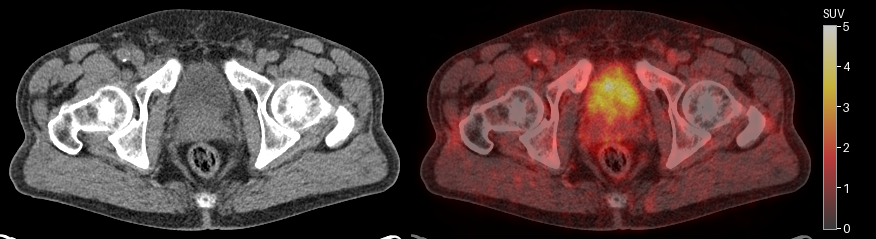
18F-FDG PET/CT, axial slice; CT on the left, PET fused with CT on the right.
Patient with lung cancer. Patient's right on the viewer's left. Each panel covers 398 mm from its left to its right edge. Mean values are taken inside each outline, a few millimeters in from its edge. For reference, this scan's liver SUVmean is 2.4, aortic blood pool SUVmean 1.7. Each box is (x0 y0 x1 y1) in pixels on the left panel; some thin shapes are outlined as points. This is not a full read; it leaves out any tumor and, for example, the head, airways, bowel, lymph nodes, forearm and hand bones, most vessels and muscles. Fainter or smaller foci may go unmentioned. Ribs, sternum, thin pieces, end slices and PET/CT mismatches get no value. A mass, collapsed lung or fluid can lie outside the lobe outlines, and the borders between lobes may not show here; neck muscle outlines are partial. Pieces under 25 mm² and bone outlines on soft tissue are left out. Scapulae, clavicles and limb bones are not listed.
The slice passes through the pelvis.
The left iliac or femoral artery is at (268 51 278 61). Right iliac or femoral artery at (118 48 129 61). The left iliac or femoral vein is at (256 51 267 65). Right iliac or femoral vein at (132 49 144 64). Left gluteus maximus, (227 137 380 210), SUVmean 0.7. Right gluteus maximus, (30 151 181 211), SUVmean 0.7. Left iliopsoas (279 51 315 77): SUVmean 0.8. Right iliopsoas, (84 54 118 79), SUVmean 0.9. The left hip bone is at outline 230,60 267,78 274,85 266,98 266,113 273,120 277,118 294,128 298,134 294,144 260,168 255,165 262,137 258,102 251,91 239,90 228,81 224,63, SUVmean 1.0. Right hip bone outline 172,58 181,65 174,88 158,91 147,98 144,131 147,167 141,168 122,159 108,137 127,123 129,125 133,118 138,119 141,109 136,99 136,86: SUVmean 1.1. Coccyx or lowest sacrum: (196 192 214 207).
There is increased uptake at (193 81 202 90) (peak SUV 4.5 in this picture).